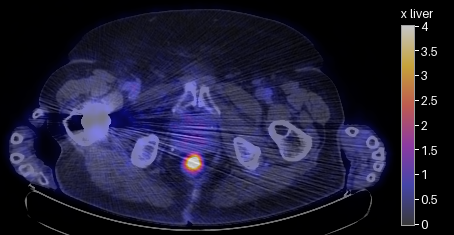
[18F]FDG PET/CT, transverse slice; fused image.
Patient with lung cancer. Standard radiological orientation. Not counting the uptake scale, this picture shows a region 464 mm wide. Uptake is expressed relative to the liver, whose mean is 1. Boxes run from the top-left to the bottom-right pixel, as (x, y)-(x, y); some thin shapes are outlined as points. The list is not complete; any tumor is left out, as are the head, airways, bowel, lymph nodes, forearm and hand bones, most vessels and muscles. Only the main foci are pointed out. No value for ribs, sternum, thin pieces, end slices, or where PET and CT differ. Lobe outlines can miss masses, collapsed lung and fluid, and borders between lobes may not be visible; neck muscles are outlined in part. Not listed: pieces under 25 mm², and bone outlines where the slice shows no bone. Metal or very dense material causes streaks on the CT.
The slice passes through the pelvis.
[{"structure": "right femoral artery", "location": "(124, 83)-(130, 89)"}, {"structure": "left gluteus maximus", "location": "(213, 166)-(307, 206)", "uptake": "mean uptake 0.3 times the liver's"}, {"structure": "right gluteus maximus", "location": "(84, 152)-(171, 206)", "uptake": "mean uptake 0.3 times the liver's"}, {"structure": "left iliopsoas", "location": "(270, 103)-(288, 117)"}, {"structure": "left ischium", "location": "(233, 136)-(259, 170)", "uptake": "mean uptake 0.5 times the liver's"}, {"structure": "left pubic bone", "location": "(199, 84)-(219, 113)"}, {"structure": "right hip bone", "location": "(131, 135)-(158, 167)", "uptake": "mean uptake 0.6 times the liver's"}, {"structure": "right pubic body", "location": "(179, 81)-(195, 104)", "uptake": "mean uptake 0.7 times the liver's"}, {"structure": "coccyx or lowest sacrum", "location": "(192, 191)-(196, 196)"}, {"structure": "left femur", "location": "(268, 119)-(312, 161)", "uptake": "mean uptake 0.3 times the liver's"}, {"structure": "right femur", "location": "(64, 108)-(110, 146)", "uptake": "mean uptake 0.4 times the liver's"}]
There is increased uptake at (184, 154)-(201, 171) (peak above 4 times the liver's mean, the top of the scale).